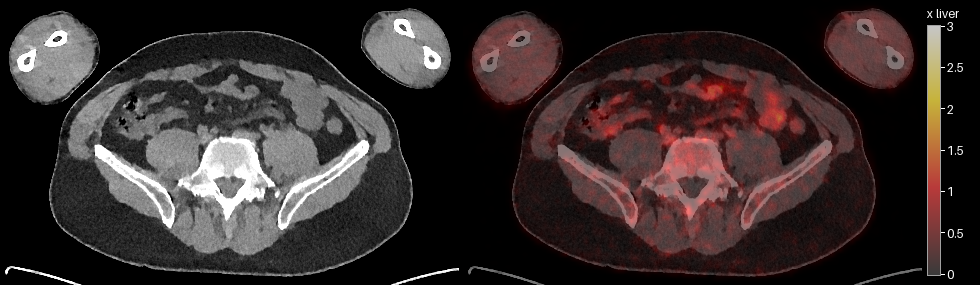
[18F]FDG PET/CT, axial slice; CT on the left, PET fused with CT on the right.
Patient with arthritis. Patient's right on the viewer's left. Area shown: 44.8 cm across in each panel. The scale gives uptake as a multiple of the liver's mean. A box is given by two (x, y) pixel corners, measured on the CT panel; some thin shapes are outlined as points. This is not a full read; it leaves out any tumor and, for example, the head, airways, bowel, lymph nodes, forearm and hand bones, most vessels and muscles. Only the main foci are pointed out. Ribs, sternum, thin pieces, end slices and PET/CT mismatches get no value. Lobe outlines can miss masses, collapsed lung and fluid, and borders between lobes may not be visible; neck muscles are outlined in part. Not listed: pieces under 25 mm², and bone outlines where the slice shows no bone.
Pelvic level.
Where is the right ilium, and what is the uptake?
Outline (93, 142) (100, 143) (126, 167) (165, 186) (174, 205) (171, 228) (163, 224) (158, 206) (142, 187) (95, 155); mean uptake 0.4 times the liver's.
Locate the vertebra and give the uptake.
At (182, 139)-(269, 225); mean uptake 0.6 times the liver's.
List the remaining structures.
Left iliopsoas: (263, 131)-(333, 180); mean uptake 0.2 times the liver's
Left common iliac vein: (232, 129)-(257, 142)
Right iliacus: (143, 171)-(156, 176)
Right common iliac artery: (197, 125)-(208, 134)
Left ilium: outline (362, 137) (369, 140) (369, 150) (337, 178) (310, 193) (297, 206) (287, 227) (279, 230) (278, 214) (290, 188) (335, 167); mean uptake 0.5 times the liver's
Right psoas: (147, 131)-(197, 173); mean uptake 0.2 times the liver's
Right deep back muscles: (178, 200)-(222, 248); mean uptake 0.2 times the liver's
Right gluteus medius: outline (97, 161) (105, 163) (150, 198) (154, 205) (153, 216) (120, 199) (98, 173); mean uptake 0.3 times the liver's
Left deep back muscles: (235, 206)-(276, 251); mean uptake 0.2 times the liver's
Left common iliac artery: (263, 128)-(273, 136)
Sacrum: (275, 190)-(280, 198)
Left gluteus medius: outline (357, 163) (364, 163) (364, 173) (347, 196) (307, 219) (295, 219) (295, 212) (309, 197); mean uptake 0.2 times the liver's
Right common iliac vein: (198, 134)-(211, 144)